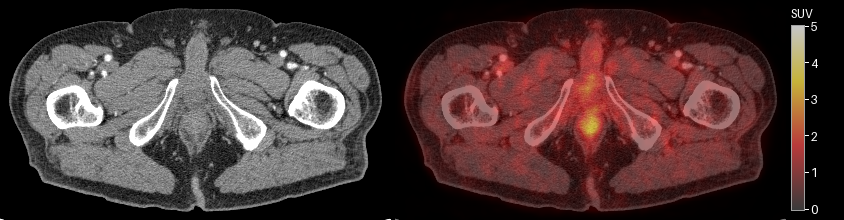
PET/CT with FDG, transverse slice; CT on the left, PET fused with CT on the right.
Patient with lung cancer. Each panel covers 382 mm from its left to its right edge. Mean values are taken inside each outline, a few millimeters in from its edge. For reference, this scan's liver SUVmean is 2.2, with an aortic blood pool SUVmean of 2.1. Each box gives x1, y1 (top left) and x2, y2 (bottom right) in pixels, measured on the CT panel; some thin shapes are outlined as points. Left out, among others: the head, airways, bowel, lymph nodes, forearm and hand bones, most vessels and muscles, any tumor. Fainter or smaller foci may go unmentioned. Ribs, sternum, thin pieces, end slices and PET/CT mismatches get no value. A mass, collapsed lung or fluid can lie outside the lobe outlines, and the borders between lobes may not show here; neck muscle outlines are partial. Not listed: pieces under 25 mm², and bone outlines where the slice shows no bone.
Pelvic level.
Left gluteus maximus x1=219 y1=140 x2=343 y2=192: SUVmean 0.8. Right gluteus maximus, x1=50 y1=145 x2=172 y2=192, SUVmean 0.7. Left iliopsoas: x1=293 y1=71 x2=309 y2=85. Left inferior pubic (ischiopubic) ramus and ischium, outline 209,76 217,79 221,92 230,102 266,126 263,138 254,149 244,149 235,126 213,95, SUVmean 1.0. Right inferior pubic (ischiopubic) ramus and ischium outline 172,79 177,79 174,95 158,129 148,141 133,144 129,138 130,128 158,107: SUVmean 1.1. The left femur is at x1=289 y1=80 x2=344 y2=129, SUVmean 0.8. Right femur x1=46 y1=85 x2=101 y2=129: SUVmean 0.8.